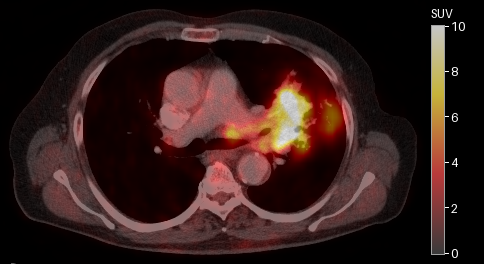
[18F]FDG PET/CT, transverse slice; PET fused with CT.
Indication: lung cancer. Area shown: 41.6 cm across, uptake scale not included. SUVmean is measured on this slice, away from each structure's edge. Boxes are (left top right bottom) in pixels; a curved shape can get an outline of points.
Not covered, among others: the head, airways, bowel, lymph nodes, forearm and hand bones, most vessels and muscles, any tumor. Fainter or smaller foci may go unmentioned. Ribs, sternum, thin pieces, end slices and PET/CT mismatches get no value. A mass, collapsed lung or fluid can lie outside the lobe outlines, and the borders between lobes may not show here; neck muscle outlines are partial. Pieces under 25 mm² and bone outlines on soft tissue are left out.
The slice passes through the chest.
The left lower lobe is at (248 131 344 210), SUVmean 0.6. The right lower lobe is at (103 159 204 221), SUVmean 0.6. Left upper lobe, (213 41 333 106), SUVmean 0.7. Right upper lobe (83 39 206 190): SUVmean 0.5. Aorta, (164 70 199 107) and (237 153 269 184), SUVmean 1.6. Pulmonary artery (174 68 258 141) and (277 141 286 149): SUVmean 1.7. The left deep back muscles are at (228 210 259 230), SUVmean 1.0. Right deep back muscles (184 213 218 234): SUVmean 1.0. The left scapula is at outline 367,172 372,173 374,177 356,198 343,210 322,219 313,230 310,230 309,227 314,222 335,213 352,198. Right scapula at outline 58,170 66,175 76,197 86,207 111,222 112,228 74,200 68,189 54,177 54,173. The sternum is at (182 28 217 41). Vertebra (204 162 236 194) and (200 199 239 218): SUVmean 2.4. The right ribs are at (82 64 104 97) and (74 113 82 147) and outline 91,184 119,215 137,224 159,224 176,218 194,202 200,185 205,196 183,221 161,229 139,230 114,218 100,203. The left ribs are at (262 36 279 43) and (314 58 336 81) and (342 99 352 147) and outline 239,187 249,202 276,215 298,215 325,198 326,200 300,220 279,221 262,217 244,204 236,196.
An area of increased uptake lies in the chest, left of the midline, next to the left upper lobe and the left lower lobe, covering (222 74 344 158); peak above SUV 10, the top of the scale.